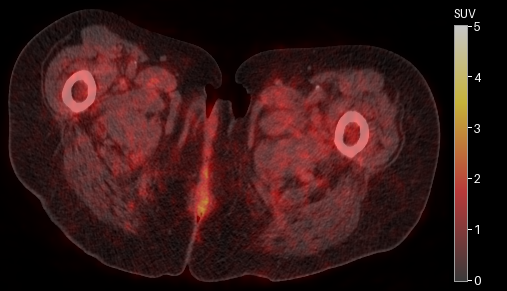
FDG PET/CT, axial slice; fused image.
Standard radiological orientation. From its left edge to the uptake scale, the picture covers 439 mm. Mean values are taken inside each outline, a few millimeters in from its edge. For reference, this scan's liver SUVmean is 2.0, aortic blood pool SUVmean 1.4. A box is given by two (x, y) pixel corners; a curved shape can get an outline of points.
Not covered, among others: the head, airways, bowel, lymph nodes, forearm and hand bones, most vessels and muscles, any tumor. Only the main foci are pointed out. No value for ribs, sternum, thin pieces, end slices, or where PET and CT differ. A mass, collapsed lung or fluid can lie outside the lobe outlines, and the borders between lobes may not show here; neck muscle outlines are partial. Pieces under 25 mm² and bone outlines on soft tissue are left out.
Level of the upper thighs, below the pelvic bones.
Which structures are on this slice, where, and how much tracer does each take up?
| Structure | Location | Uptake |
|---|---|---|
| left gluteus maximus | (267, 177)-(358, 253) | mean SUV 0.7 |
| right gluteus maximus | (64, 134)-(135, 227) | mean SUV 0.6 |
| left femur | (334, 110)-(368, 157) | mean SUV 1.4 |
| right femur | (62, 69)-(95, 112) | mean SUV 1.3 |